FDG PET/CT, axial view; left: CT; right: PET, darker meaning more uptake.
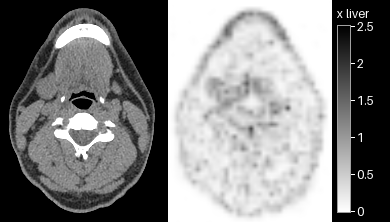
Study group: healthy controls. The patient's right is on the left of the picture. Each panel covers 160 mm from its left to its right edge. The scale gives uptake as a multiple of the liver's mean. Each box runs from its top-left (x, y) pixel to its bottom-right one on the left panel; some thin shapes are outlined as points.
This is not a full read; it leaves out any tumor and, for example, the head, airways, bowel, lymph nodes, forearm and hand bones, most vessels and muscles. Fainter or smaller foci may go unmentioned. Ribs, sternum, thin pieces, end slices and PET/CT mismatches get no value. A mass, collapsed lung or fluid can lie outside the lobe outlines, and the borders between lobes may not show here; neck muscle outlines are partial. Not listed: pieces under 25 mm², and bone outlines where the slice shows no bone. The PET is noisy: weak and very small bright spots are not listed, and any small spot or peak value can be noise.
Level of the middle cervical spine.
Outlined structures:
- Cervical vertebra: (69, 113) to (97, 128) and (53, 117) to (61, 124) and (105, 122) to (114, 125) and outline (56, 129) (66, 131) (72, 141) (79, 146) (88, 145) (99, 134) (112, 134) (112, 138) (109, 141) (93, 142) (84, 151) (86, 154) (86, 158) (84, 158) (81, 153) (76, 155) (75, 145) (69, 139) (59, 138) (55, 135); mean uptake 0.5 times the liver's